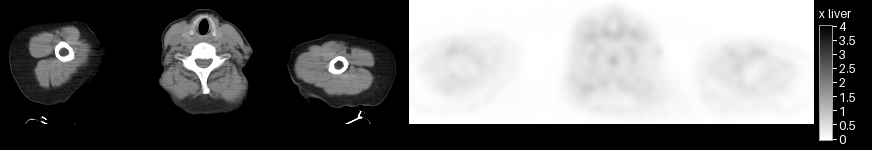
PET/CT with FDG, axial slice; left: CT; right: PET, darker meaning more uptake.
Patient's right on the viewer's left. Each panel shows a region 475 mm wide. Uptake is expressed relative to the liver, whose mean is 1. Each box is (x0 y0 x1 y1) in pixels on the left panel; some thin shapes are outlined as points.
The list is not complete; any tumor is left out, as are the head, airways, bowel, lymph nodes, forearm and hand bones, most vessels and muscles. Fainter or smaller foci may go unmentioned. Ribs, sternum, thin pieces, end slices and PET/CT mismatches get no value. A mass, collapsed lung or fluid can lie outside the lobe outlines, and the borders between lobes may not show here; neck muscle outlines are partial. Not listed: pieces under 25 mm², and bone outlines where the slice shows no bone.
The slice passes through the lower neck.
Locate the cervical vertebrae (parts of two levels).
At (195 43 212 49) and outline 212,48 216,57 224,54 229,57 208,73 205,80 208,91 205,93 197,73 186,67 175,55 189,57 194,49 203,51.
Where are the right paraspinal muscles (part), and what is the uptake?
At (177 73 196 91); about 0.6 x liver.
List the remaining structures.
Right lobe of the thyroid: (184 33 190 39)
Left humerus: (329 56 347 73); about 0.4 x liver
Left paraspinal muscles (part): (210 77 224 92)
Right humerus: (55 42 73 60); about 0.5 x liver